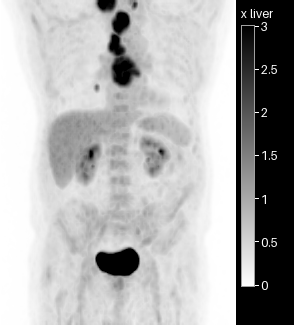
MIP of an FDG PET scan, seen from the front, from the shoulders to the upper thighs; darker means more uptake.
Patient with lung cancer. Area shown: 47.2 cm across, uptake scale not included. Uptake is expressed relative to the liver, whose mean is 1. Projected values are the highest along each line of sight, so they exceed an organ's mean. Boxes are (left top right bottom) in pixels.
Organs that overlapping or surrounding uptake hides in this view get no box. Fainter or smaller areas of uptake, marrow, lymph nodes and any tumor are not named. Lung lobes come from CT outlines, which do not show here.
[{"structure": "heart", "location": "(101 77 174 115)", "uptake": "up to 2.2 x liver"}, {"structure": "liver", "location": "(47 109 142 188)", "uptake": "around 1.1 on the scale as projected"}, {"structure": "spleen", "location": "(147 113 191 150)", "uptake": "around 0.7 on the scale as projected"}, {"structure": "left kidney", "location": "(136 129 174 178)", "uptake": "peak above the display maximum of 3 x liver"}, {"structure": "right kidney", "location": "(72 137 103 185)", "uptake": "peak above the display maximum of 3 x liver"}, {"structure": "bladder", "location": "(94 247 140 278)", "uptake": "peak above the display maximum of 3 x liver"}]
Increased uptake in the chest, near the midline covers (107 9 141 87) (peak above the display maximum of 3 x liver). A focus of increased uptake lies in the lower neck, right of the midline, at (95 0 117 13); peak above the display maximum of 3 x liver. A focus of increased uptake lies in the lower neck, left of the midline, at (131 0 138 10); up to 2.6 x liver.